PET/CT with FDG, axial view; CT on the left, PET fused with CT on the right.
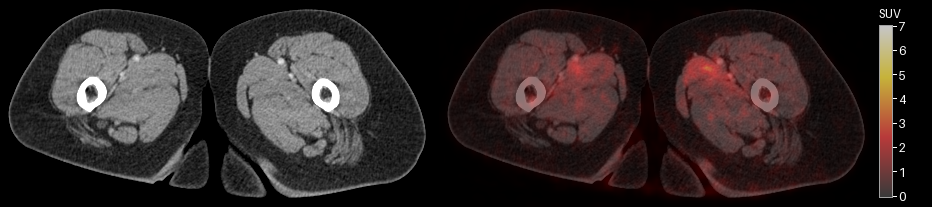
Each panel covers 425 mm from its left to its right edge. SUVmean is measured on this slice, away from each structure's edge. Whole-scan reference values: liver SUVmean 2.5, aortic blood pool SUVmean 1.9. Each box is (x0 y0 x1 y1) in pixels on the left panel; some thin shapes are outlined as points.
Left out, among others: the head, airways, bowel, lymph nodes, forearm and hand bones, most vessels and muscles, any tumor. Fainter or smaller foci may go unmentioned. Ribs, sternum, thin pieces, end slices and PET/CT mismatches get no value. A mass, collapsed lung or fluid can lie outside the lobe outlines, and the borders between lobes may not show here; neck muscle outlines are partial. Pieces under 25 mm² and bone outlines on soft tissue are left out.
Level of the upper thighs, below the pelvic bones.
Left femur (312 78 339 110): SUVmean 0.9. Right femur, (77 76 106 110), SUVmean 0.8.